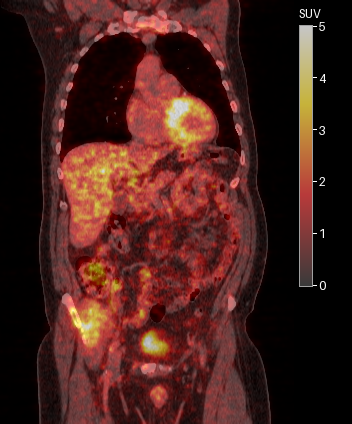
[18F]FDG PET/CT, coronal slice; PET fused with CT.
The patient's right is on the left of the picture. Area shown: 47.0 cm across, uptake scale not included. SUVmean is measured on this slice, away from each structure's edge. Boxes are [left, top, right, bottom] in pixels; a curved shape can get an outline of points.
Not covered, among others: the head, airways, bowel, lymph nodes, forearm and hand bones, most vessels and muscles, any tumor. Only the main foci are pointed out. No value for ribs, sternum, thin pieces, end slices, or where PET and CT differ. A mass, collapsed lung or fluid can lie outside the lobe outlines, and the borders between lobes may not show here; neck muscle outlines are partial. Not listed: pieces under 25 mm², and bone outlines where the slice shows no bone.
The plane lies in the middle of the trunk.
[{"structure": "urinary bladder", "location": "[148, 341, 158, 348]"}, {"structure": "gallbladder", "location": "[110, 193, 126, 213]", "uptake": "SUVmean 1.3"}, {"structure": "liver", "location": "[62, 143, 170, 247]", "uptake": "SUVmean 2.3"}, {"structure": "left lower lobe", "location": "[234, 148, 239, 153]"}, {"structure": "right lower lobe", "location": "outline 75,135 92,135 102,139 114,139 118,142 95,140 94,142 79,143 68,149 61,160 61,144"}, {"structure": "right middle lobe", "location": "[63, 98, 130, 142]", "uptake": "SUVmean 0.3"}, {"structure": "left upper lobe", "location": "outline 168,34 187,34 197,39 212,58 219,71 219,80 230,107 231,125 236,131 238,147 218,145 220,124 214,111 203,98 197,97 185,89 185,86 173,73 164,67 163,58 156,48 156,43 157,36 167,36", "uptake": "SUVmean 0.3"}, {"structure": "right upper lobe", "location": "[66, 34, 144, 106]", "uptake": "SUVmean 0.3"}, {"structure": "pancreas", "location": "[132, 189, 158, 211] and [150, 171, 175, 185]", "uptake": "SUVmean 1.7"}, {"structure": "stomach", "location": "[176, 148, 201, 160]", "uptake": "SUVmean 1.8"}, {"structure": "myocardium", "location": "[160, 96, 217, 143]", "uptake": "SUVmean 3.1"}, {"structure": "right atrium", "location": "[126, 98, 161, 143]", "uptake": "SUVmean 1.6"}, {"structure": "left ventricle", "location": "[173, 101, 211, 138] and [162, 105, 168, 112]", "uptake": "SUVmean 2.6"}, {"structure": "right ventricle", "location": "[159, 128, 168, 140] and [159, 118, 161, 123]"}, {"structure": "aorta", "location": "[135, 56, 163, 108]", "uptake": "SUVmean 1.4"}, {"structure": "left external iliac or femoral artery", "location": "[199, 345, 205, 365]"}, {"structure": "right external iliac or femoral artery", "location": "outline 115,340 118,341 118,344 109,356 108,374 107,376 104,376 103,373 108,361 109,347 112,344 112,341"}, {"structure": "right external iliac or femoral vein", "location": "[110, 349, 120, 374]", "uptake": "SUVmean 1.1"}, {"structure": "inferior vena cava", "location": "[131, 137, 142, 149]"}, {"structure": "portal and splenic vein", "location": "[145, 184, 164, 192] and [106, 173, 119, 179]"}, {"structure": "main pulmonary artery", "location": "[159, 73, 178, 98]", "uptake": "SUVmean 1.4"}, {"structure": "right gluteus minimus", "location": "[63, 310, 71, 327]"}, {"structure": "left iliopsoas", "location": "[215, 319, 228, 346]"}, {"structure": "right iliopsoas", "location": "[80, 304, 112, 369]", "uptake": "SUVmean 1.6"}, {"structure": "left ilium", "location": "[228, 296, 234, 309]"}, {"structure": "right ilium", "location": "outline 65,293 72,300 83,331 74,324 70,311 62,301 62,296", "uptake": "SUVmean 2.0"}, {"structure": "right pubic bone near the pubic tubercle", "location": "[141, 364, 154, 372]"}, {"structure": "right hip bone", "location": "[82, 336, 84, 342]"}, {"structure": "left clavicle", "location": "[159, 11, 166, 18]"}, {"structure": "right clavicle", "location": "[123, 11, 136, 23]", "uptake": "SUVmean 1.2"}, {"structure": "sternum", "location": "[129, 15, 164, 31]"}, {"structure": "right ribs", "location": "[108, 24, 118, 35] and [95, 34, 102, 40] and [80, 49, 87, 55] and [71, 64, 76, 72] and [66, 83, 72, 91] and [61, 99, 65, 110] and [59, 120, 62, 130] and [56, 143, 60, 153] and [57, 169, 62, 179]"}, {"structure": "left ribs", "location": "[174, 23, 180, 31] and [188, 30, 195, 37] and [204, 43, 209, 52] and [216, 60, 222, 70] and [223, 81, 227, 89] and [230, 101, 236, 112] and [235, 126, 240, 134] and [240, 152, 243, 164] and [230, 178, 238, 187]"}]
There is also increased uptake at [81, 323, 91, 329] (peak above SUV 5, the top of the scale).